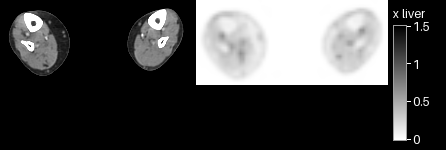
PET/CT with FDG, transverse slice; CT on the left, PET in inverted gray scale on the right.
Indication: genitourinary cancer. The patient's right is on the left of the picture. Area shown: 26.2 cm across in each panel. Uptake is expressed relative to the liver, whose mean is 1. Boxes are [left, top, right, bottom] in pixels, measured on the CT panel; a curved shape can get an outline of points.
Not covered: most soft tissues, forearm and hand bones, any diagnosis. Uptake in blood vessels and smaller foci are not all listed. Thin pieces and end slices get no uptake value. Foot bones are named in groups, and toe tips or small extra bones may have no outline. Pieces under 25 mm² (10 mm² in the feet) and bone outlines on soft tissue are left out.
Lower legs.
Left fibula at [158, 36, 167, 47]. Right fibula: [22, 41, 33, 50]. The left tibia is at [148, 9, 166, 29], mean uptake 0.1 times the liver's. Right tibia, [24, 13, 42, 31], mean uptake 0.1 times the liver's.